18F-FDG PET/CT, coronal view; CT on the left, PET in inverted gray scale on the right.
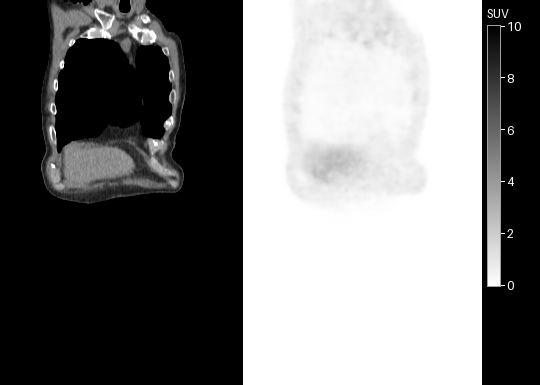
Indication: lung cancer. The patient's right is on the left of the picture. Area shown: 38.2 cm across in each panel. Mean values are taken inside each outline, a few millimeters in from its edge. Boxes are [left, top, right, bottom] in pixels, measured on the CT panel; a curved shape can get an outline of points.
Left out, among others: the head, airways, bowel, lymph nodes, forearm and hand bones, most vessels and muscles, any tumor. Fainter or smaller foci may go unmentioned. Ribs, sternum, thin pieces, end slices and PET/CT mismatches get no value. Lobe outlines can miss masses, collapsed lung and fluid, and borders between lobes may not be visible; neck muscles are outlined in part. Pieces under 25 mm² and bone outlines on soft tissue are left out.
The plane lies in the front part of the trunk.
The liver is at [65, 142, 131, 185], SUVmean 2.0. Right lower lobe: [58, 144, 61, 148]. Right middle lobe [56, 95, 136, 145]: SUVmean 0.2. Left upper lobe [136, 47, 170, 136]: SUVmean 0.3. Right upper lobe [57, 39, 140, 110]: SUVmean 0.3. Left thyroid lobe at [127, 9, 132, 15]. The right thyroid lobe is at [116, 9, 120, 15]. Left clavicle at [141, 16, 148, 24]. Right clavicle [95, 11, 113, 29]: SUVmean 1.2. The sternum is at [129, 25, 143, 41] and [107, 32, 111, 36]. Right ribs: [81, 28, 94, 38] and [69, 40, 74, 46] and [60, 62, 63, 69] and [54, 81, 56, 90] and [50, 104, 55, 113] and [50, 127, 55, 141]. Left ribs at [162, 49, 168, 55] and [168, 72, 173, 80].